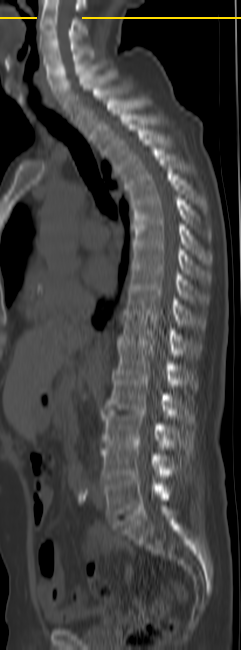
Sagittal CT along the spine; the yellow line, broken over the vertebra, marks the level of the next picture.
The line runs through the body of C2.
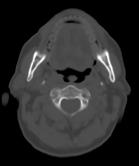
Axial CT, bone window.
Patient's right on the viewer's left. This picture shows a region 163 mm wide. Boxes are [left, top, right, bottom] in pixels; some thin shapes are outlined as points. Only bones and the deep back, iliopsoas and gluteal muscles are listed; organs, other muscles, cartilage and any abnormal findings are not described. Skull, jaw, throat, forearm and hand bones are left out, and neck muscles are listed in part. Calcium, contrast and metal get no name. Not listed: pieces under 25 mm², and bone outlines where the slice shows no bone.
On this slice:
C2 vertebra: [50, 86, 90, 115]